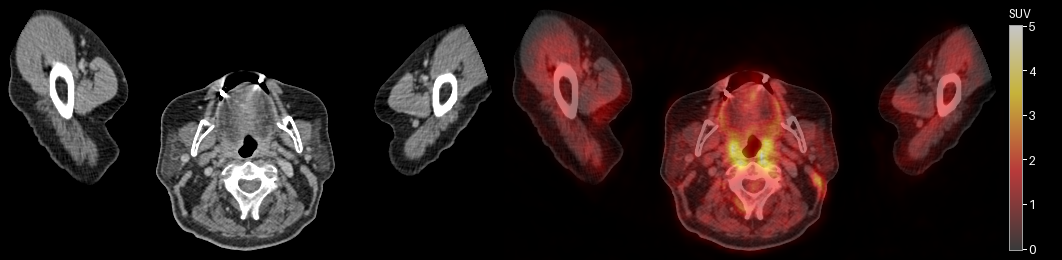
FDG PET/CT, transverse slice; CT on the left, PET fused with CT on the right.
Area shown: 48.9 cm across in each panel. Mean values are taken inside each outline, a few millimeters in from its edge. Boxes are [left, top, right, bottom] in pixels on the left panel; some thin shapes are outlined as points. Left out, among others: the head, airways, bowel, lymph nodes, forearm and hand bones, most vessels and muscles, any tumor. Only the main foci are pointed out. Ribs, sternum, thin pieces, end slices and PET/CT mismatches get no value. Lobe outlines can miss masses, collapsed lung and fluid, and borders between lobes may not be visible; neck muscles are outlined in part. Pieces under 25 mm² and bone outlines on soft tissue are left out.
Level of the upper cervical spine.
Anatomy and uptake:
Left humerus: [433, 71, 456, 117]; SUVmean 1.4
Right humerus: [50, 61, 73, 118]; SUVmean 1.1
Cervical vertebra: [223, 161, 276, 219]; SUVmean 1.6
There is a focus of increased uptake at the level of the upper neck, left of the midline, next to the spine (peak SUV 4.8 in this picture), at [254, 139, 267, 167]. A focus of increased uptake lies at the level of the upper neck, right of the midline, next to the spine, at [225, 140, 242, 165]; peak SUV 4.4 in this picture.